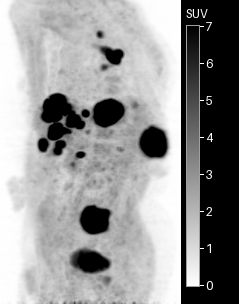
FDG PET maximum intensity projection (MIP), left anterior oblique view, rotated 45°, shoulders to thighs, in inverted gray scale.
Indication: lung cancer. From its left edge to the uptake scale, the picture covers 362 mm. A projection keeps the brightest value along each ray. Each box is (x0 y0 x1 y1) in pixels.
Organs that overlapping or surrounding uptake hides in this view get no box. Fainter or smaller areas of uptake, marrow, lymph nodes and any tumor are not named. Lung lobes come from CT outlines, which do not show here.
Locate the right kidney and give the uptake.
At (59 135 93 175); peak over SUV 7, where the scale ends.
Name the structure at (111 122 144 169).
Left kidney, peak SUV 4.4 in this picture.
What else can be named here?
Urinary bladder: (66 245 112 276); peak over SUV 7, where the scale ends
A focus of increased uptake lies over the liver, at (46 121 69 141); peak over SUV 7, where the scale ends. An area of increased uptake lies in the left lung field, in or next to the left lower lobe, covering (97 45 125 66); peak over SUV 7, where the scale ends. An area of increased uptake lies over the liver, covering (42 98 82 128); peak over SUV 7, where the scale ends. An area of increased uptake lies in the left arm or shoulder, covering (137 125 168 159); peak over SUV 7, where the scale ends. There is a focus of increased uptake over the liver (peak over SUV 7, where the scale ends), at (36 138 49 153). Increased uptake over the sacrum covers (78 204 112 235) (peak over SUV 7, where the scale ends).
Further areas of uptake project over the abdomen or pelvis at (104 276 111 283); peak SUV 4.7 in this picture.